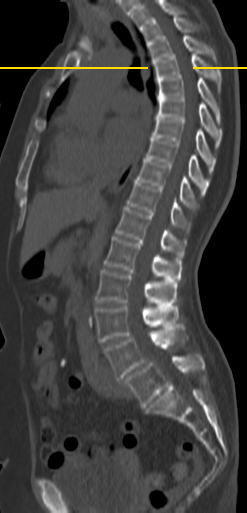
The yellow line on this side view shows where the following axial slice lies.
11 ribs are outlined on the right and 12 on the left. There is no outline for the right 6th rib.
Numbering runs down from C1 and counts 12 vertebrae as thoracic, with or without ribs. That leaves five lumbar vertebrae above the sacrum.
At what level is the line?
The line crosses the T5 vertebral body.
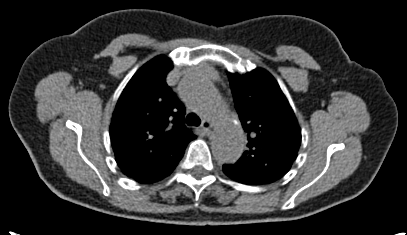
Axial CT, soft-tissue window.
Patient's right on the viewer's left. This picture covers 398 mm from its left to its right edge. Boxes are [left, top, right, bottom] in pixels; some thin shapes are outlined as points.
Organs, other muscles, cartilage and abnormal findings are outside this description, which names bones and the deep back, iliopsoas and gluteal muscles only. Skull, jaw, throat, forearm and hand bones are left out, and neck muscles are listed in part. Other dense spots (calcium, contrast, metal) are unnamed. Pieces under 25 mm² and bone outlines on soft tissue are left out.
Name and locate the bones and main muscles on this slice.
Structures:
- T5: [183, 140, 211, 169] and [178, 174, 214, 198]
- Left rib 2: [277, 78, 296, 112]
- Left rib 3: [301, 130, 306, 147]
- Left rib 4: [297, 154, 305, 167]
- Left rib 5: [281, 170, 296, 184]
- Left rib 6: [227, 182, 257, 191]
- Right rib 2: [113, 68, 135, 99]
- Right rib 3: [104, 131, 109, 152]
- Right rib 4: [107, 157, 115, 172]
- Right rib 5: [119, 179, 140, 189] and [166, 175, 175, 184]
- Sternum: [186, 44, 241, 69]
- Left scapula: outline 339,143 343,144 343,147 330,156 326,170 296,195 291,207 284,208 284,204 300,188 311,182 324,169 328,147
- Right scapula: outline 68,120 81,127 80,149 108,187 108,194 104,194 100,178 79,153 77,134 66,125
- Left paraspinal muscles: [203, 184, 232, 203]
- Right paraspinal muscles: [161, 185, 192, 203]